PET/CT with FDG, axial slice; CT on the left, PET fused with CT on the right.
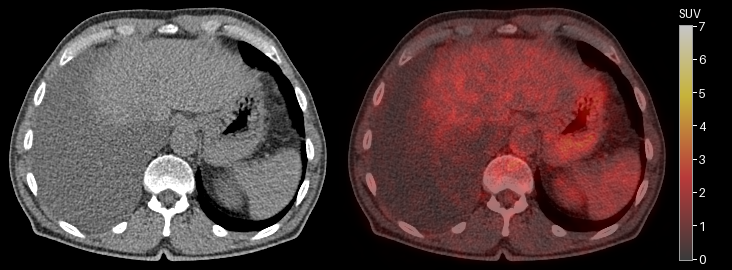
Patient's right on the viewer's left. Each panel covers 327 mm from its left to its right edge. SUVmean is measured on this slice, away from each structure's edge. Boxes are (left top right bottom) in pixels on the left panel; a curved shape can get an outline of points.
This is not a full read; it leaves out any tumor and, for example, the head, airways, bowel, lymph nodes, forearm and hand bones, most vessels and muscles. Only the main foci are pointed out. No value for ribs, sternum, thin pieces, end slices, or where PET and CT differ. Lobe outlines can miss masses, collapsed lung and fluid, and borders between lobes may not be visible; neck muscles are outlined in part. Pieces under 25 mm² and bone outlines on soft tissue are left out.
Lower chest and upper abdomen.
Outlined structures:
- Left kidney: (214 179 240 207)
- Liver: (78 39 252 131); SUVmean 1.7
- Left lower lobe: outline 201,199 218,213 246,222 273,219 291,205 281,218 267,227 234,230 215,222 201,207 and outline 266,60 279,68 293,88 301,109 302,132 295,124 288,99 277,77 270,68 258,65 and (303 148 305 167)
- Left upper lobe: (240 42 267 65)
- Spleen: (234 149 301 218); SUVmean 1.7
- Stomach: (197 82 264 164); SUVmean 2.2
- Aorta: (169 126 197 155); SUVmean 1.5
- Inferior vena cava: (138 109 154 121)
- Left deep back muscles: (172 216 222 249); SUVmean 0.7
- Right deep back muscles: (117 213 162 245); SUVmean 0.7
- Sternum: (167 26 172 31)
- Vertebrae (parts of two levels): (145 156 193 205) and (151 206 184 235); SUVmean 2.1
- Right ribs: (60 53 71 64) and (35 82 45 104) and (24 129 31 147) and (28 173 36 193) and (58 220 82 236) and (112 222 126 232)
- Left ribs: (268 49 279 61) and (295 86 305 110) and (306 139 313 158) and (297 180 308 204) and (254 223 277 238) and (213 225 227 235)